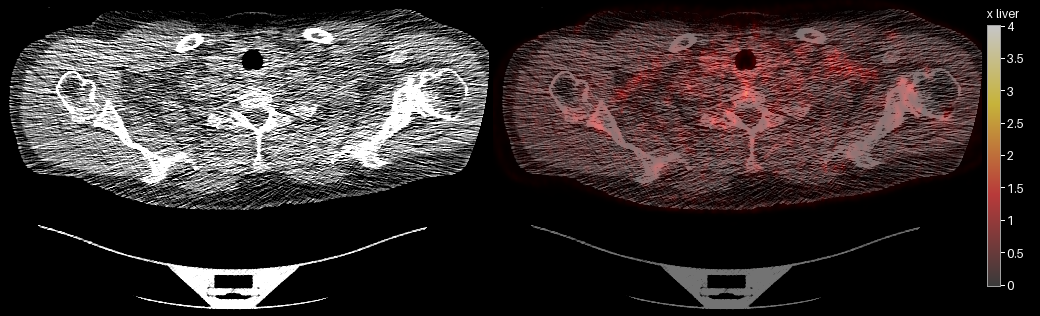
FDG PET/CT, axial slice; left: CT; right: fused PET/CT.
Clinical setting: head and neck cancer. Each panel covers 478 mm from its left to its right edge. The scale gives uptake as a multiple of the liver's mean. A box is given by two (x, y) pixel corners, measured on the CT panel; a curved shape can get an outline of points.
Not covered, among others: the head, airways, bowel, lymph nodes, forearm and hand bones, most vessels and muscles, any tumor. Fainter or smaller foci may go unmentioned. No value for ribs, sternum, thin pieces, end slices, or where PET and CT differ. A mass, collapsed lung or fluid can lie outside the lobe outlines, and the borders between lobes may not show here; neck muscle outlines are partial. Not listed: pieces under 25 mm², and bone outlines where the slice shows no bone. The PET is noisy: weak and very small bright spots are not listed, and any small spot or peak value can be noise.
Level of the thoracic inlet.
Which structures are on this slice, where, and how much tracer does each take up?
Anatomy and uptake:
- Left thyroid lobe: (270, 55)-(276, 68)
- Right thyroid lobe: (229, 63)-(234, 70)
- Left deep back muscles: (265, 128)-(298, 164); mean uptake 0.4 times the liver's
- Right deep back muscles: (220, 130)-(252, 163); mean uptake 0.4 times the liver's
- Left clavicle: (301, 28)-(334, 43); mean uptake 0.4 times the liver's
- Right clavicle: (175, 34)-(204, 52); mean uptake 0.3 times the liver's
- Left humerus: (413, 69)-(467, 120); mean uptake 0.2 times the liver's
- Right humerus: (55, 70)-(101, 122); mean uptake 0.3 times the liver's
- Left scapula: outline (409, 77) (414, 78) (413, 94) (425, 116) (413, 112) (410, 121) (383, 143) (378, 155) (385, 160) (384, 163) (364, 165) (344, 146) (376, 135) (381, 130) (381, 123) (390, 110) (392, 94) and (391, 51)-(404, 62); mean uptake 0.4 times the liver's
- Right scapula: outline (106, 100) (116, 110) (134, 142) (163, 156) (184, 153) (186, 157) (176, 161) (161, 179) (144, 181) (148, 167) (142, 156) (111, 131) (93, 124) (92, 120); mean uptake 0.5 times the liver's
- Vertebrae (parts of two levels): (238, 88)-(270, 107) and outline (269, 106) (292, 119) (287, 124) (262, 132) (259, 163) (256, 164) (257, 139) (253, 131) (241, 124) (235, 127) (217, 127) (216, 124) (238, 111) (251, 125) (259, 128) (268, 119) (269, 113) (265, 109); mean uptake 1.0 times the liver's
- Right rib: (214, 115)-(219, 122)
- Left rib: (290, 106)-(316, 119)